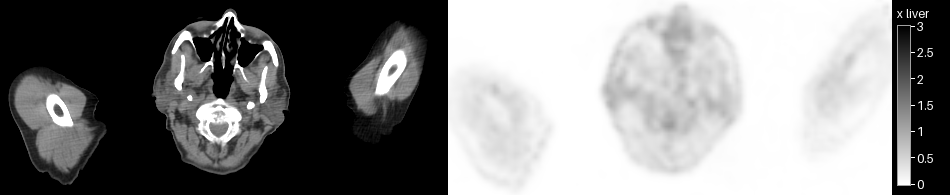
PET/CT with FDG, transverse slice; left: CT; right: PET, darker meaning more uptake.
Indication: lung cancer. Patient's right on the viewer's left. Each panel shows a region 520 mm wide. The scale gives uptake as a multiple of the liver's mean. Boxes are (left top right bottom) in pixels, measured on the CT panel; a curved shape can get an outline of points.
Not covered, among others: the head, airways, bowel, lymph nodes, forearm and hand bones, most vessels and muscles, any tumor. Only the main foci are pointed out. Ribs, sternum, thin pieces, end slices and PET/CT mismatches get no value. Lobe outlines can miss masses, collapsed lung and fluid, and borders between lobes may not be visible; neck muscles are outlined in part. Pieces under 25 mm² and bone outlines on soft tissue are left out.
Level of the upper cervical spine.
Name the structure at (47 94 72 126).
Right humerus, mean uptake 0.3 times the liver's.
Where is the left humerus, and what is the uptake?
At (377 50 406 92); mean uptake 0.5 times the liver's.
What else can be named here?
Cervical vertebrae (parts of two levels): (196 103 212 116) and (228 107 240 117) and (198 107 239 144); mean uptake 0.8 times the liver's